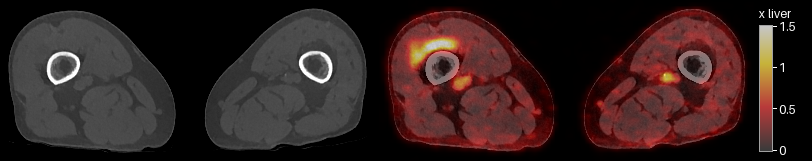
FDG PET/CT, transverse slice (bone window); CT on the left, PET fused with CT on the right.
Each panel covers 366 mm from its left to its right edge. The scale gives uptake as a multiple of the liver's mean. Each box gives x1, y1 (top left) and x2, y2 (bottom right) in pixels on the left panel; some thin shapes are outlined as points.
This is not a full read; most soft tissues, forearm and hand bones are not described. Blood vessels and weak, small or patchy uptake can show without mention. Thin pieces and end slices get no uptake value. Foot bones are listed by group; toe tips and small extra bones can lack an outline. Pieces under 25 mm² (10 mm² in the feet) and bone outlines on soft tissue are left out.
The slice passes through the thighs.
| Structure | Location | Uptake |
|---|---|---|
| left femur | x1=298 y1=49 x2=332 y2=83 | mean uptake 0.1 times the liver's |
| right femur | x1=46 y1=50 x2=79 y2=85 | mean uptake 0.1 times the liver's |
There is a focus of increased uptake in the right thigh, next to the right femur (peak above 1.5 times the liver's mean, the top of the scale), at x1=32 y1=38 x2=76 y2=64. A blood vessel, other physiologic uptake, inflammation or a lesion can look like this.